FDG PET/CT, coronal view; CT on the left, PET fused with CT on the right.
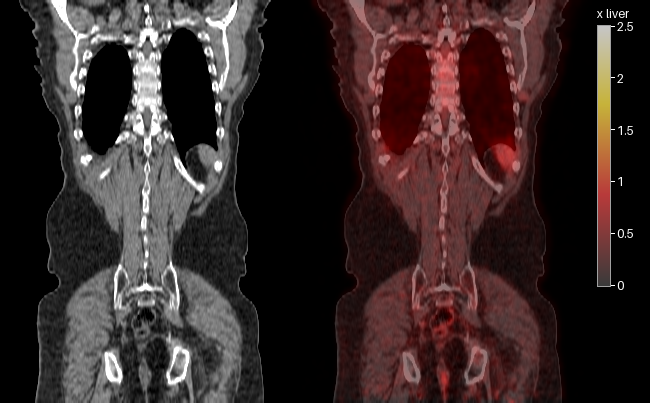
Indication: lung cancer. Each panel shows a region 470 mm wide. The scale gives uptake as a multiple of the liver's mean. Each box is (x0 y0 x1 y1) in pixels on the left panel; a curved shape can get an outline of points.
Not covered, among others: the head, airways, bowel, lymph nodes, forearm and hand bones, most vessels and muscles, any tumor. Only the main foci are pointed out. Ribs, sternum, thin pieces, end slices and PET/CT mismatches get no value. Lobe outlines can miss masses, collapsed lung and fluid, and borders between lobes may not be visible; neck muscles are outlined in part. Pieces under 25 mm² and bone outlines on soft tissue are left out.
The plane lies in the back part of the trunk.
Structures:
Left lower lobe: (162 47 215 155); mean uptake 0.3 times the liver's
Right lower lobe: (83 47 129 149); mean uptake 0.4 times the liver's
Left upper lobe: (170 31 204 61); mean uptake 0.3 times the liver's
Right upper lobe: (105 47 116 49)
Spleen: (199 144 214 161)
Left deep back muscles: (148 147 190 283) and (151 0 170 30); mean uptake 0.3 times the liver's
Right deep back muscles: (99 144 142 286) and (125 6 144 33); mean uptake 0.3 times the liver's
Left gluteus maximus: outline 179,272 194,272 199,278 204,278 205,281 208,281 229,303 236,319 240,334 239,349 234,359 234,371 225,387 225,402 208,402 208,400 210,394 217,390 223,372 231,361 230,353 222,343 216,343 215,340 206,340 205,336 201,336 200,333 195,333 192,330 192,325 187,315 191,303; mean uptake 0.2 times the liver's
Right gluteus maximus: (63 269 112 402); mean uptake 0.3 times the liver's
Left ischium: (166 347 188 383); mean uptake 0.3 times the liver's
Left ilium: (162 262 178 308); mean uptake 0.4 times the liver's
Right ischium: (105 353 122 383); mean uptake 0.2 times the liver's
Right ilium: (114 266 128 302); mean uptake 0.3 times the liver's
Sacrum: (119 278 172 308) and (144 262 145 268); mean uptake 0.3 times the liver's
Left scapula: outline 234,0 236,0 234,15 232,21 225,28 228,68 220,90 219,81 226,68 222,31 219,27 211,27 208,24 208,19 210,22 219,22 220,19 224,19 228,15; mean uptake 0.3 times the liver's
Right scapula: outline 52,0 65,0 68,24 79,34 87,34 77,44 76,90 73,90 70,80 76,61 74,52 75,37 68,25 61,21 and (90 28 98 33); mean uptake 0.3 times the liver's
Vertebrae (parts of 15 levels): (145 3 148 11) and (146 16 151 27) and (162 22 169 30) and (140 28 157 36) and (129 34 144 46) and (151 37 160 46) and (137 53 156 68) and (137 69 157 83) and (136 84 156 99) and (137 100 157 111) and (131 112 142 133) and (151 112 161 133) and (127 134 136 143) and (157 134 165 143) and (143 137 150 155) and (144 162 149 174) and (143 178 149 196) and (143 197 147 211) and (141 216 145 227) and (144 234 146 243); mean uptake 0.7 times the liver's
Right ribs: (91 34 128 43) and (129 50 136 55) and (83 53 90 61) and (133 66 137 74) and (79 69 85 77) and (135 81 136 90) and (78 84 83 96) and (132 97 136 102) and (75 106 80 118) and (127 112 133 121) and (74 128 82 140) and (116 131 128 143) and (81 156 90 165)
Left ribs: (172 19 193 24) and (162 34 167 40) and (199 34 208 40) and (205 47 212 58) and (156 50 160 58) and (157 66 158 74) and (208 66 215 74) and (158 81 160 86) and (212 81 218 93) and (158 97 161 105) and (216 103 221 115) and (159 112 165 121) and (216 128 223 136) and (164 131 172 140) and outline 174,156 176,159 179,159 184,171 190,175 193,183 202,184 202,193 200,193 199,190 195,190 195,187 178,171 and (215 159 221 171)